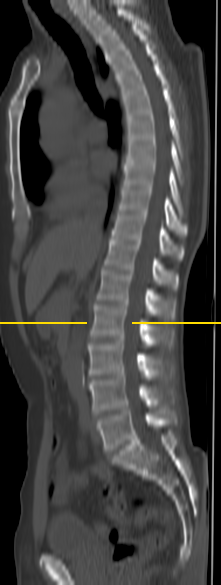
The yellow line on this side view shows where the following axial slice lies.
Level: L2.
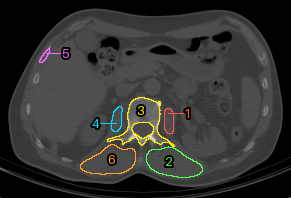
Transverse CT slice, bone window.
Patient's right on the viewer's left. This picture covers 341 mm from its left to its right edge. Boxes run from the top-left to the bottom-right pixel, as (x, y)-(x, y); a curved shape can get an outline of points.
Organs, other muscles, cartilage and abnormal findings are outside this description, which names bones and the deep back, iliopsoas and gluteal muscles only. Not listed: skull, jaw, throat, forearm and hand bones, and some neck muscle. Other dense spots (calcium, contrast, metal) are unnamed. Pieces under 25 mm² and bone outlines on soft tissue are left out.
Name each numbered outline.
1: left psoas muscle
2: left paraspinal muscles
3: L2
4: right psoas muscle
5: right rib 8
6: right paraspinal muscles
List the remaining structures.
Left rib 8: (260, 55)-(266, 64)
Left rib 9: (262, 78)-(267, 88)
Left rib 10: (263, 106)-(267, 115)
Left rib 11: (245, 142)-(253, 150)
Right rib 9: (33, 73)-(38, 83)
Right rib 10: (26, 104)-(29, 113)
Right rib 11: (36, 138)-(42, 147)
Right rib 12: (62, 157)-(70, 161)